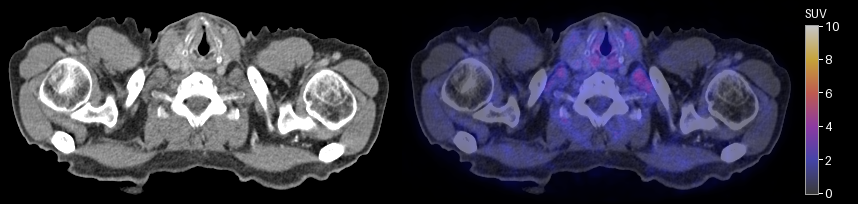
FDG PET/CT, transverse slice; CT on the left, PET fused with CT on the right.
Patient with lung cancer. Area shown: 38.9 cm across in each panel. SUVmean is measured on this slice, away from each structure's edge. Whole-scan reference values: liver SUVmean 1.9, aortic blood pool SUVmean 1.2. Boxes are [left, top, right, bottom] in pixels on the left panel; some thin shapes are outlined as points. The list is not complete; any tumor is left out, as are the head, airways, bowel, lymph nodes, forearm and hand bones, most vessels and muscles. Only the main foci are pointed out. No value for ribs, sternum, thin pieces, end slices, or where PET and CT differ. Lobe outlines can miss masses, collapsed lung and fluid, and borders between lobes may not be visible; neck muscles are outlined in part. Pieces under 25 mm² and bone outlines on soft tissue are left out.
Lower neck.
On this slice:
- Right thyroid lobe: [175, 44, 183, 59]
- Left deep back muscles (part): [204, 117, 230, 148]; SUVmean 1.6
- Right deep back muscles (part): [162, 117, 189, 145]; SUVmean 1.6
- Left clavicle: [247, 67, 268, 111]; SUVmean 0.8
- Right clavicle: [126, 69, 144, 106]; SUVmean 0.7
- Left humerus: [304, 70, 356, 129]; SUVmean 0.4
- Right humerus: [39, 59, 91, 114]; SUVmean 0.4
- Left scapula: [277, 104, 318, 133] and [320, 143, 344, 162]; SUVmean 1.0
- Right scapula: [68, 96, 117, 126] and [51, 131, 73, 152]; SUVmean 0.8
- Vertebrae (parts of three levels): [182, 73, 210, 83] and outline 182,83 190,86 210,83 215,86 219,97 230,93 240,93 240,96 222,100 226,107 223,111 213,112 201,125 193,126 184,114 171,108 170,100 153,96 153,92 160,92 173,98 and [157, 107, 166, 116] and [228, 109, 238, 119]; SUVmean 1.6
A focus of increased uptake lies in the lower neck, left of the midline, next to the left clavicle, at [231, 69, 250, 92]; peak SUV 3.7 in this picture. A focus of increased uptake lies in the lower neck, left of the midline, in front of the spine, at [222, 31, 232, 42]; peak SUV 3.4 in this picture. Focal uptake in the lower neck, near the midline, in front of the spine, at [187, 42, 198, 67]: peak SUV 3.3 in this picture. A focus of increased uptake lies in the lower neck, right of the midline, in front of the spine, at [155, 66, 161, 77]; peak SUV 3.1 in this picture. A focus of increased uptake lies in the lower neck, left of the midline, in front of the spine, at [205, 55, 218, 68]; peak SUV 3.0 in this picture.